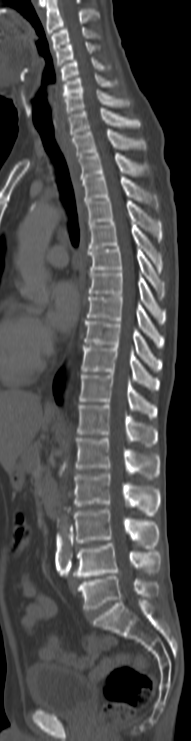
Sagittal CT following the curve of the spine, bone window.
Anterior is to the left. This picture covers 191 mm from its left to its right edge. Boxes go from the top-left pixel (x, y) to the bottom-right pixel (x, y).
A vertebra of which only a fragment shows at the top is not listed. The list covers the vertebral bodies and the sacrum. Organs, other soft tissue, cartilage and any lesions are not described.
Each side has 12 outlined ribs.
Numbering runs down from C1 and counts 12 vertebrae as thoracic, with or without ribs. That leaves six lumbar vertebrae above the sacrum. Such a spine can be numbered in other ways too.
The C2 vertebra is at (46, 0) to (63, 32) (only partly shown). The C3 vertebra is at (53, 30) to (69, 45). C4: (57, 48) to (72, 61). C5: (62, 63) to (78, 77). C6 at (64, 81) to (81, 93). The C7 vertebra is at (67, 96) to (84, 110). T1: (69, 114) to (88, 131). The T2 vertebra is at (73, 135) to (94, 154). The T3 vertebra is at (81, 156) to (100, 176). The T4 vertebra is at (85, 179) to (106, 199). The T5 vertebra is at (88, 201) to (112, 221). T6: (91, 225) to (117, 248). The T7 vertebra is at (93, 249) to (122, 269). T8 at (91, 273) to (122, 294). T9: (90, 297) to (122, 320). The T10 vertebra is at (87, 322) to (120, 344). T11: (82, 348) to (117, 371). T12 at (81, 375) to (112, 401). L1: (78, 405) to (109, 433). L2: (77, 438) to (109, 467). L3 at (75, 474) to (109, 504). L4 at (76, 510) to (111, 541). The L5 vertebra is at (79, 545) to (117, 575). The L6 vertebra is at (81, 576) to (120, 608). Sacrum and coccyx: (93, 600) to (176, 731).